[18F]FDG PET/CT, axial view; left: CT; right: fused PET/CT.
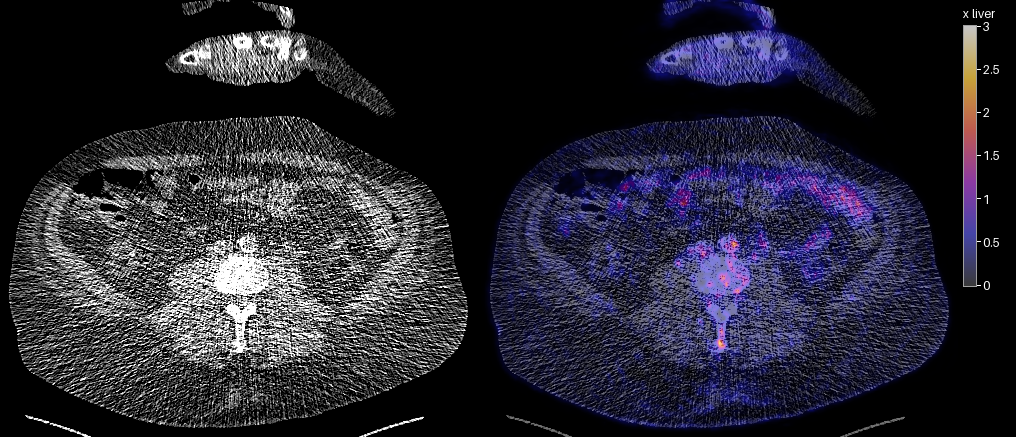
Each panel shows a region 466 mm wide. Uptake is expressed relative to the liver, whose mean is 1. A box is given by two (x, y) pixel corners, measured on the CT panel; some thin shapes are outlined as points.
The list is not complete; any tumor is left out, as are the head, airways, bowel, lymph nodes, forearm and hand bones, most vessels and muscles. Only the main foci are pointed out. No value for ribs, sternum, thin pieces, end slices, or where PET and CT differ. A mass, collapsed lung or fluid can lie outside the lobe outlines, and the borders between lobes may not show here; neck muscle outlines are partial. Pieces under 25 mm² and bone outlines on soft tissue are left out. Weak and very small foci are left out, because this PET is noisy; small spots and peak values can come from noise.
Abdomen.
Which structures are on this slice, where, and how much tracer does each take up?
Aorta, (238, 236)-(256, 253), mean uptake 1.1 times the liver's. Inferior vena cava: (211, 242)-(229, 253). The left deep back muscles are at (248, 314)-(314, 363), mean uptake 0.2 times the liver's. Right deep back muscles (175, 315)-(233, 363): mean uptake 0.2 times the liver's. The left psoas is at (268, 258)-(301, 300), mean uptake 0.2 times the liver's. Right psoas, (171, 260)-(213, 305), mean uptake 0.2 times the liver's. Vertebra, (217, 257)-(266, 293) and (226, 304)-(254, 351), mean uptake 0.7 times the liver's.